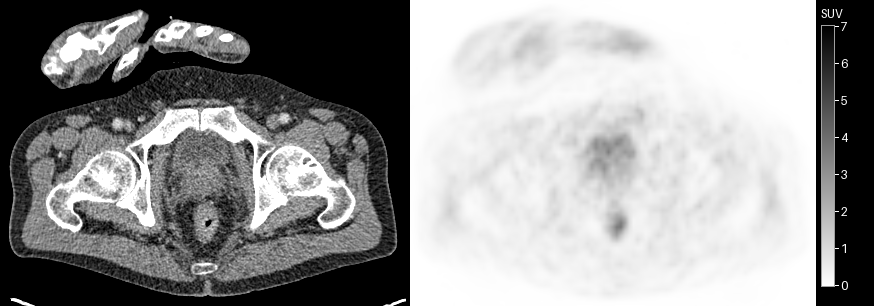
[18F]FDG PET/CT, axial view; CT on the left, PET in inverted gray scale on the right.
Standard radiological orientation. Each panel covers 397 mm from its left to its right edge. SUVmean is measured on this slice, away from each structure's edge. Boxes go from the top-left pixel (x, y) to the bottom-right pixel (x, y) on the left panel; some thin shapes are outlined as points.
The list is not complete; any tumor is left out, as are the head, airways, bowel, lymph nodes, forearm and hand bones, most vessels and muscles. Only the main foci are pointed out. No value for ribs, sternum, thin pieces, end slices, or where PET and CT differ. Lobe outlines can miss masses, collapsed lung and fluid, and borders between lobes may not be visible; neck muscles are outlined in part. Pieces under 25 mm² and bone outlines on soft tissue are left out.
Pelvic level.
Urinary bladder, (176, 132) to (227, 165), peak SUV 3.5 in this picture. Left femoral artery at (279, 113) to (289, 122). Right femoral artery: (113, 119) to (121, 128). Left femoral vein: (266, 114) to (278, 128). The right femoral vein is at (122, 120) to (134, 130). Left gluteus maximus outline (363, 214) (369, 214) (375, 223) (375, 236) (369, 244) (310, 256) (254, 275) (224, 276) (224, 265) (252, 243) (278, 237) (339, 233): SUVmean about 0.5. The right gluteus maximus is at (30, 225) to (185, 279), SUVmean about 0.4. The left iliopsoas is at (286, 120) to (331, 164), SUVmean about 0.7. Right iliopsoas (81, 128) to (112, 148): SUVmean about 0.6. Left hip bone, outline (227, 106) (234, 109) (238, 121) (247, 129) (269, 142) (269, 152) (260, 163) (260, 172) (266, 174) (286, 197) (285, 204) (272, 210) (255, 229) (250, 229) (255, 212) (252, 143) (248, 139) (232, 142) (201, 128) (204, 109), SUVmean about 0.9. Right hip bone, outline (186, 108) (197, 111) (197, 125) (187, 127) (172, 141) (155, 145) (148, 153) (149, 202) (154, 224) (146, 227) (128, 208) (116, 204) (141, 178) (141, 166) (126, 148) (151, 133) (169, 109), SUVmean about 0.8. Coccyx or lowest sacrum at (195, 263) to (212, 273). Left femur (266, 145) to (355, 227): SUVmean about 0.4. Right femur (46, 150) to (135, 231): SUVmean about 0.4.